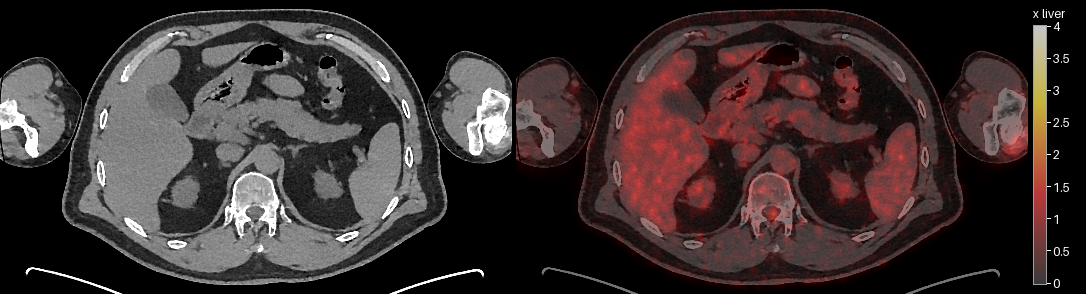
PET/CT with FDG, transverse slice; left: CT; right: fused PET/CT.
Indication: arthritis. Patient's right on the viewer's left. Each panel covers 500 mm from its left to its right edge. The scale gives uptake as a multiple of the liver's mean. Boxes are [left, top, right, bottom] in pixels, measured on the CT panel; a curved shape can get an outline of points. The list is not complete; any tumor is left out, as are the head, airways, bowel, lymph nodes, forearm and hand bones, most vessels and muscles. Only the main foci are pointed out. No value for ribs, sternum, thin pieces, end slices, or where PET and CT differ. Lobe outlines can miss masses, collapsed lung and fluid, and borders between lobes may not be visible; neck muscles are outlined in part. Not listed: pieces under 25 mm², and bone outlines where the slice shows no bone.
Abdominal level.
The left adrenal gland is at [287, 144, 306, 156]. Right adrenal gland at [219, 163, 228, 167]. The gallbladder is at [146, 83, 186, 120], mean uptake 0.3 times the liver's. Left kidney: [315, 171, 343, 197]. Right kidney at [169, 175, 198, 206]. Liver [104, 49, 191, 229] and [202, 43, 251, 64]: here 1.0 times the whole liver's mean. Pancreas [216, 97, 358, 142]: mean uptake 0.5 times the liver's. The spleen is at [350, 123, 401, 217], mean uptake 0.8 times the liver's. The stomach is at [195, 42, 289, 110], mean uptake 0.6 times the liver's. The aorta is at [253, 146, 280, 173], mean uptake 0.6 times the liver's. Inferior vena cava, [216, 143, 243, 160], mean uptake 0.7 times the liver's. Portal and splenic vein: [218, 120, 240, 136] and [275, 121, 294, 136] and [355, 148, 364, 160]. Left deep back muscles [264, 227, 337, 265]: mean uptake 0.2 times the liver's. The right deep back muscles are at [178, 230, 251, 268], mean uptake 0.3 times the liver's. Left humerus [467, 88, 509, 154]: mean uptake 0.1 times the liver's. Right humerus [0, 98, 37, 157]: mean uptake 0.1 times the liver's. The vertebra is at [230, 172, 278, 234], mean uptake 0.5 times the liver's. Right ribs: [121, 68, 126, 80] and [100, 109, 106, 128] and [97, 161, 103, 185] and [225, 207, 232, 223] and [124, 218, 145, 235] and [167, 241, 185, 248]. Left ribs at [401, 99, 410, 117] and [406, 147, 411, 166] and [383, 196, 397, 217] and [279, 205, 290, 222] and [337, 231, 357, 240].